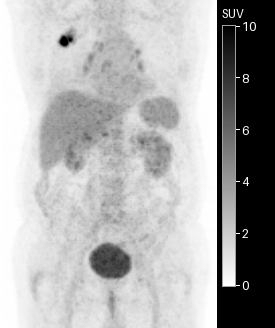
FDG PET of the trunk, maximum intensity projection, anterior view, shoulders to thighs, in inverted gray scale.
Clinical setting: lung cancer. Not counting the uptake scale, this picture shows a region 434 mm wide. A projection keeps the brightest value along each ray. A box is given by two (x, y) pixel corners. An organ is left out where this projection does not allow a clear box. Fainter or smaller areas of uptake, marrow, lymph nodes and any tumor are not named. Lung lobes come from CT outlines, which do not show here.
Liver, (38, 89)-(131, 172), projected value about SUV 3.8. The spleen is at (136, 96)-(182, 139), projected value about SUV 3.2. Right kidney, (59, 129)-(96, 172), peak SUV 6.3 in this picture. Left kidney, (133, 132)-(175, 180), peak SUV 6.2 in this picture. Urinary bladder (88, 242)-(132, 280): peak SUV 8.3 in this picture.
A focus of increased uptake lies in the chest, right of the midline, at (58, 30)-(74, 47); peak over SUV 10, where the scale ends.